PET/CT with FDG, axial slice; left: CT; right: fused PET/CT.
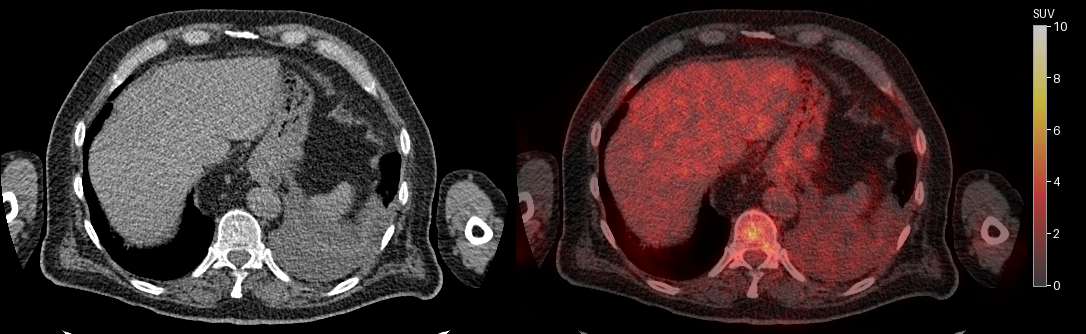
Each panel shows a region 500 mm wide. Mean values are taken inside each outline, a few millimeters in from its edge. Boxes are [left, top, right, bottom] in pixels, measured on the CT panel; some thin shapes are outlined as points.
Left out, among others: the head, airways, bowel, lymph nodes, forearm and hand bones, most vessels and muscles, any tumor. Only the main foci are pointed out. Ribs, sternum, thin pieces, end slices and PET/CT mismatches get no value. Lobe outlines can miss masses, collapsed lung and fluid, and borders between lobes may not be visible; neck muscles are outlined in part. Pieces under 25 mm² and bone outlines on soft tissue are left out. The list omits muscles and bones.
Lower chest and upper abdomen.
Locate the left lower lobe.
At [375, 152, 399, 205].
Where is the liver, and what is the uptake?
At [89, 57, 280, 241]; SUVmean 2.5.
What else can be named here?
Spleen: [312, 183, 351, 225]
Stomach: [257, 69, 313, 168]; SUVmean 2.4; in or next to it: peak SUV 4.2 in this picture
Aorta: [248, 186, 280, 219]; SUVmean 1.6
Right lower lobe: outline 86,168 106,224 127,248 153,248 174,239 183,221 188,204 186,199 190,196 200,215 213,222 210,244 202,259 188,272 171,279 144,278 118,264 107,252 92,224 91,208 83,188 and outline 107,105 111,105 110,111 88,145 84,164 84,143 87,132; SUVmean 0.5
Inferior vena cava: [200, 151, 219, 164]
Right middle lobe: [112, 77, 130, 96]